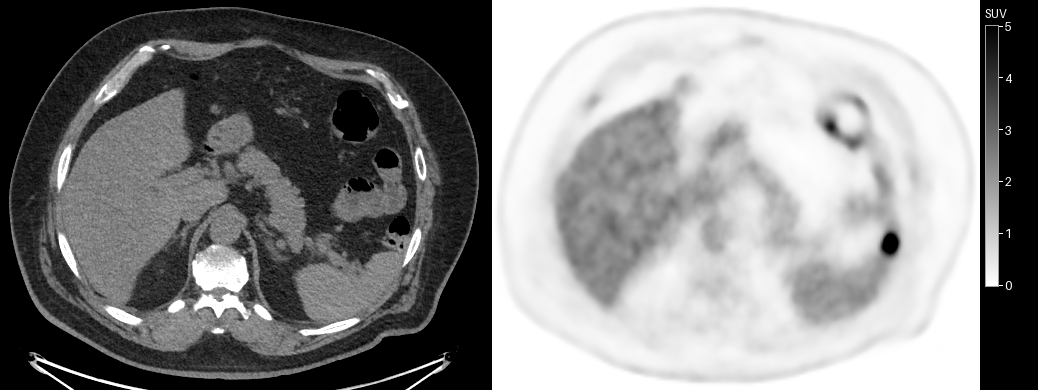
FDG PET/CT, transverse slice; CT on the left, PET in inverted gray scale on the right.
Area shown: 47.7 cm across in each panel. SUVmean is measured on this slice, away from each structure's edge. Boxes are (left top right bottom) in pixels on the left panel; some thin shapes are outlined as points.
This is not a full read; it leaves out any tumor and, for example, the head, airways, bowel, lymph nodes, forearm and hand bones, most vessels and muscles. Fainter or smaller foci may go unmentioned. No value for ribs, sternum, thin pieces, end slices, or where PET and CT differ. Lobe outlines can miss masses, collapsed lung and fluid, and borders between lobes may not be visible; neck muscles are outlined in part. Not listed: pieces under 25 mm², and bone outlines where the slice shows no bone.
The slice passes through the abdomen.
The left adrenal gland is at (265 238 284 260). Right adrenal gland: (173 224 194 248). Liver (64 88 229 305): SUVmean 2.2. Pancreas (238 149 311 244) and (315 235 328 244): SUVmean 1.4. Spleen (293 252 400 321): SUVmean 1.9. Stomach (208 112 254 151): SUVmean 1.7. Aorta (208 212 240 244): SUVmean 1.6. Inferior vena cava, (181 198 211 221), SUVmean 1.9. The portal and splenic vein is at (156 167 204 186) and outline 318,241 323,242 329,250 340,255 347,264 354,265 355,268 350,269 348,266 333,264 326,252 319,251 316,244, SUVmean 1.4. The left deep back muscles are at (223 312 291 351), SUVmean 0.5. The right deep back muscles are at (147 310 212 346), SUVmean 0.6. Vertebra, (194 260 246 291) and (193 297 249 318), SUVmean 0.9. Right ribs at (95 85 112 101) and (58 148 69 189) and (59 236 78 276) and (169 301 183 311) and (108 308 141 323). Left ribs: (415 150 425 180) and (404 230 419 265) and (254 305 270 319) and outline 350,320 356,321 347,327 331,332 317,334 302,334 299,332 302,330 318,330.
There is also increased uptake at (390 233 406 254) (peak above SUV 5, the top of the scale).